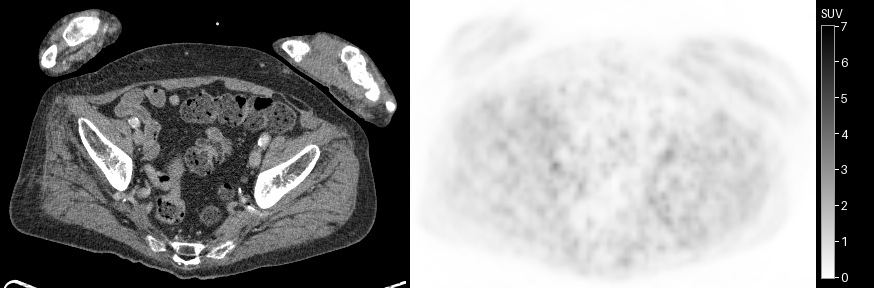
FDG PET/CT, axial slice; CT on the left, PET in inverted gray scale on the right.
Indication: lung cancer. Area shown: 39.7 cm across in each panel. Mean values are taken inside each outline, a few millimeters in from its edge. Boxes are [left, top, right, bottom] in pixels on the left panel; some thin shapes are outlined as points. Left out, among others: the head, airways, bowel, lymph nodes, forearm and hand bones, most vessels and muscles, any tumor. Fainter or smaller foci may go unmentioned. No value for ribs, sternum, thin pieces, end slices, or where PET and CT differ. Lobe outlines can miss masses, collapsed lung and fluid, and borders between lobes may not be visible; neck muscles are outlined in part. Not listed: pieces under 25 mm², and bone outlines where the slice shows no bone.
Pelvic level.
| Structure | Location | Uptake |
|---|---|---|
| left iliac artery | [259, 134, 270, 146] | - |
| right iliac artery | [128, 118, 138, 126] | - |
| left iliac vein | [250, 147, 261, 166] | - |
| right iliac vein | [133, 129, 144, 143] | - |
| left gluteus maximus | [231, 215, 332, 259] | SUVmean about 1.1 |
| right gluteus maximus | outline 47,174 55,175 133,227 146,241 147,250 136,250 109,234 51,214 43,203 42,194 43,178 | SUVmean about 0.9 |
| left gluteus medius | [276, 154, 355, 219] | SUVmean about 1.1 |
| right gluteus medius | outline 50,124 58,130 67,151 92,178 102,197 48,169 | SUVmean about 1.0 |
| left gluteus minimus | outline 333,149 340,150 341,154 329,173 300,196 285,200 288,190 304,180 | SUVmean about 1.1 |
| right gluteus minimus | outline 60,120 72,124 87,153 101,170 102,179 77,156 63,133 | SUVmean about 1.0 |
| left iliopsoas | [264, 127, 330, 166] | SUVmean about 1.1 |
| right iliopsoas | outline 73,101 89,104 103,115 126,124 132,137 130,148 119,148 90,120 74,113 70,106 | SUVmean about 1.3 |
| left ilium | [254, 144, 320, 208] | SUVmean about 1.1 |
| right ilium | [79, 118, 132, 189] | SUVmean about 1.2 |
| sacrum | [171, 243, 203, 263] and [207, 243, 233, 259] and [147, 237, 166, 251] | SUVmean about 0.8 |